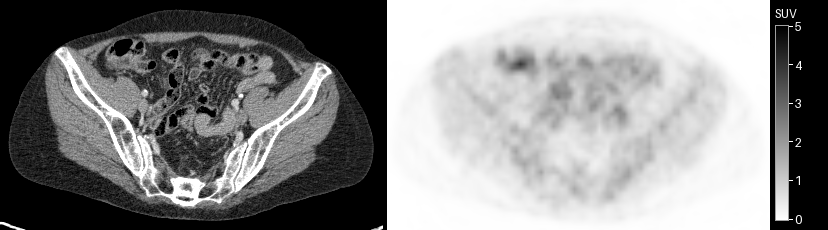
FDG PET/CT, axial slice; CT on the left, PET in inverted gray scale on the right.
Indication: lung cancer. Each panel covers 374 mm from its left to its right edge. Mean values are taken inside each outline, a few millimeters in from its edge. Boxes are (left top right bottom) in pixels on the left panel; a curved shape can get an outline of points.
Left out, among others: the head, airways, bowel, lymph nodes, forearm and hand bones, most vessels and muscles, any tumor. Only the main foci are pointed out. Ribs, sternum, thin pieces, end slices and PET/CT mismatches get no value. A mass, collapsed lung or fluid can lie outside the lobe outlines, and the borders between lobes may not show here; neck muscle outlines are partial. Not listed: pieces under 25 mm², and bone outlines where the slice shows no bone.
The slice passes through the pelvis.
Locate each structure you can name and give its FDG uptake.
Outlined structures:
Left iliac artery: (232 100 238 106)
Right iliac artery: (142 90 147 96)
Left iliac vein: (233 110 246 125)
Right iliac vein: (138 100 147 113)
Left gluteus maximus: outline 307,152 311,152 312,160 300,171 260,193 238,199 265,172; mean SUV 0.5
Right gluteus maximus: outline 58,132 72,135 135,178 143,191 143,199 64,153 56,139; mean SUV 0.5
Left gluteus medius: outline 332,92 335,113 326,133 315,142 267,165 276,143 290,130 317,117; mean SUV 0.8
Right gluteus medius: outline 48,78 54,80 58,91 71,106 103,130 114,146 114,154 105,153 53,119 48,105; mean SUV 0.7
Left gluteus minimus: outline 324,83 326,94 317,113 282,133 287,124 300,117 312,105
Right gluteus minimus: outline 56,66 61,66 70,88 94,110 100,120 88,116 62,94 56,77; mean SUV 0.7
Left iliopsoas muscle: (242 70 311 125); mean SUV 0.7
Right iliopsoas muscle: (81 63 138 114); mean SUV 0.8
Left iliac bone: outline 318,63 328,67 331,73 321,81 311,105 278,132 260,170 236,191 235,181 248,138 295,103 312,79; mean SUV 1.2
Right iliac bone: outline 59,47 69,50 87,85 131,124 143,158 138,176 119,156 101,115 73,89 67,69 55,53; mean SUV 1.1
Sacrum: outline 139,137 151,147 152,163 158,171 154,180 158,190 172,194 175,187 170,178 198,178 204,183 198,191 201,198 198,202 181,205 164,194 148,196 139,182 145,166 and outline 238,146 244,149 232,180 234,191 220,202 204,199 215,193 215,181 224,174 225,158; mean SUV 1.1